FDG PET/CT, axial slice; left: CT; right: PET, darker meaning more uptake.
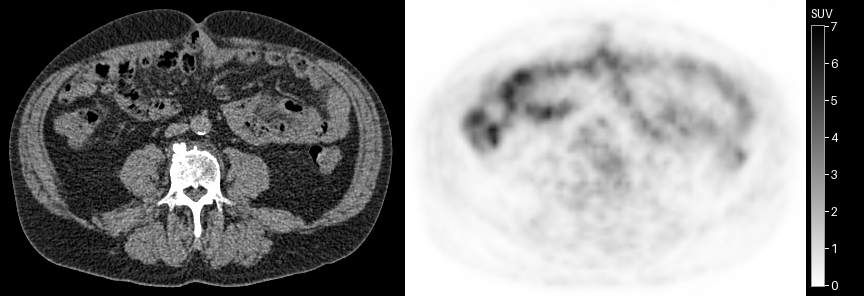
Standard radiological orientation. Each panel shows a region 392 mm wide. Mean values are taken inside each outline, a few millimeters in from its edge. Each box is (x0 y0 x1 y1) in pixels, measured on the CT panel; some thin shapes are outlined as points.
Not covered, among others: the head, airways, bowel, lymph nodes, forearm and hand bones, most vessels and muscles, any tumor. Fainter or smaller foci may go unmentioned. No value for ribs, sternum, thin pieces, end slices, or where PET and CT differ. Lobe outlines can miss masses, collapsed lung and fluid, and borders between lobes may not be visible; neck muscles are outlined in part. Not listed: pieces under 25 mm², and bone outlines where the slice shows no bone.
The slice passes through the abdomen.
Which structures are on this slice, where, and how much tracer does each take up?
The aorta is at (190 114 210 133), SUVmean 2.0. Inferior vena cava at (165 122 187 136). Left deep back muscles, (205 210 265 264), SUVmean 0.7. Right deep back muscles (128 211 192 263): SUVmean 0.7. The left psoas is at (228 150 267 198), SUVmean 1.0. The right psoas is at (120 147 161 195), SUVmean 0.9. The vertebra is at (159 146 229 236), SUVmean 1.9.
Further areas of uptake in the abdomen or pelvis: (95 71 127 111), (121 106 156 118), (79 124 94 145), (63 111 80 127), (195 51 211 67) and (180 62 186 69); highest among them: peak SUV 6.0 in this picture.